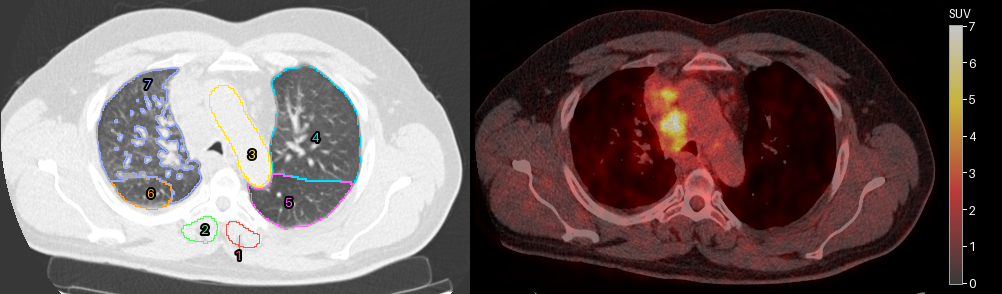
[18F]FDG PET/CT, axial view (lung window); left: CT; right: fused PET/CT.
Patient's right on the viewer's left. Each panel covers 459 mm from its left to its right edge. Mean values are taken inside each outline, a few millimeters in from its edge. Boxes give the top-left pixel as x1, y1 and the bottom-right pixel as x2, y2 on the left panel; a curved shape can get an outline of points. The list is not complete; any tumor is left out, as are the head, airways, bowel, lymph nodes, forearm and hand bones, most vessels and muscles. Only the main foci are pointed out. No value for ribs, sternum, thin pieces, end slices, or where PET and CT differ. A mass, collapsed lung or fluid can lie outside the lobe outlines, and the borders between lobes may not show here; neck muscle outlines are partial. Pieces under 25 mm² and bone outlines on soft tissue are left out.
Thoracic level.
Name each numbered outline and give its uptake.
1: left deep back muscles, SUVmean 0.9
2: right deep back muscles, SUVmean 1.0
3: aorta, SUVmean 1.8
4: left upper lobe, SUVmean 0.6
5: left lower lobe, SUVmean 0.6
6: right lower lobe, SUVmean 1.0
7: right upper lobe, SUVmean 0.8
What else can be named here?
Left scapula: outline 403,177 409,178 409,182 390,195 382,217 353,240 347,257 334,257 333,253 343,250 358,233 379,217 390,187
Right scapula: outline 42,160 55,163 60,190 95,226 118,230 124,238 120,241 102,236 91,240 90,225 60,195 54,175 40,168; SUVmean 0.8
Sternum: x1=210 y1=51 x2=256 y2=70
Vertebrae (parts of two levels): x1=215 y1=168 x2=239 y2=184 and outline 212,187 236,190 237,206 250,216 256,227 251,229 236,217 220,220 211,213 186,221 194,208 211,200; SUVmean 1.6
Right ribs: x1=147 y1=59 x2=174 y2=69 and x1=87 y1=88 x2=105 y2=129 and outline 92,167 118,202 147,218 180,208 196,197 203,186 207,187 208,195 176,220 141,223 124,217 104,200 92,176
Left ribs: outline 343,81 351,85 362,97 367,108 367,120 358,112 and x1=357 y1=142 x2=373 y2=196 and x1=238 y1=192 x2=266 y2=228
Increased uptake in the chest, right of the midline covers x1=181 y1=88 x2=211 y2=151 (peak above SUV 7, the top of the scale).